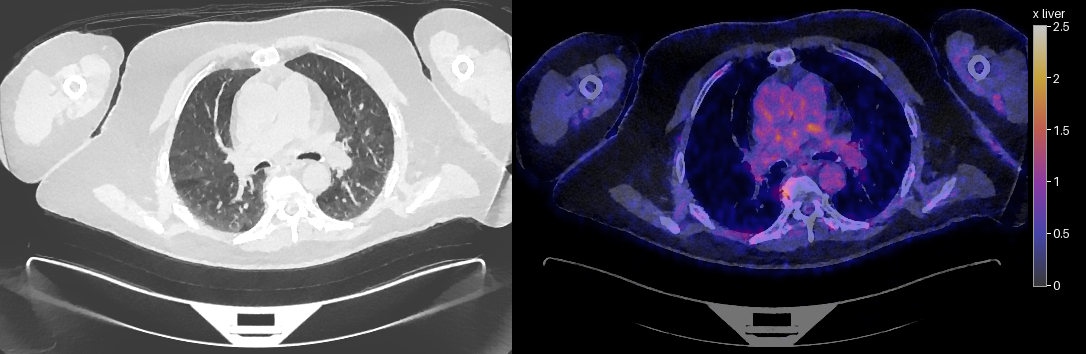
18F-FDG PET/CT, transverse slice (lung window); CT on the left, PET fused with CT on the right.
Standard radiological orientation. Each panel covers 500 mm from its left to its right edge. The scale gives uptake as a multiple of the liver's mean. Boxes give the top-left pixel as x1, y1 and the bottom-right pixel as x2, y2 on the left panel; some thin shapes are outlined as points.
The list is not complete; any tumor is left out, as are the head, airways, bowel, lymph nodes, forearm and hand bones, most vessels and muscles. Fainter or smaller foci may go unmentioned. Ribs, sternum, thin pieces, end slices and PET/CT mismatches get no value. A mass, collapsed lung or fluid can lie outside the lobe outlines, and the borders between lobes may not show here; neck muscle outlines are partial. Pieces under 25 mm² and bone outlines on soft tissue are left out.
Thoracic level.
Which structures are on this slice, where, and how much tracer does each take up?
The left lower lobe is at x1=318 y1=165 x2=387 y2=221, mean uptake 0.3 times the liver's. The right lower lobe is at x1=172 y1=171 x2=266 y2=233, mean uptake 0.3 times the liver's. Right middle lobe at x1=169 y1=137 x2=232 y2=176. Left upper lobe, x1=285 y1=51 x2=393 y2=171, mean uptake 0.2 times the liver's. The right upper lobe is at x1=173 y1=67 x2=258 y2=150 and x1=169 y1=163 x2=195 y2=176, mean uptake 0.2 times the liver's. Aorta x1=238 y1=86 x2=275 y2=125 and x1=302 y1=165 x2=329 y2=191: mean uptake 0.9 times the liver's. Pulmonary artery, outline 294,78 302,81 307,91 308,128 345,157 347,163 341,165 330,154 317,150 302,137 294,136 273,153 258,157 243,168 243,158 280,113 278,87, mean uptake 0.9 times the liver's. Left deep back muscles x1=298 y1=223 x2=327 y2=239: mean uptake 0.3 times the liver's. Right deep back muscles, x1=266 y1=223 x2=290 y2=245, mean uptake 0.6 times the liver's. Left humerus x1=453 y1=54 x2=475 y2=78: mean uptake 0.4 times the liver's. The right humerus is at x1=61 y1=73 x2=85 y2=98, mean uptake 0.4 times the liver's. Left scapula: x1=408 y1=179 x2=440 y2=211. The right scapula is at x1=146 y1=217 x2=162 y2=233. The sternum is at x1=252 y1=47 x2=278 y2=65. Vertebrae (parts of two levels) at x1=269 y1=177 x2=300 y2=187 and outline 298,197 303,199 304,208 314,215 323,228 316,228 303,218 295,222 282,219 271,233 265,233 278,213 279,200 and x1=293 y1=228 x2=297 y2=241. The right ribs are at outline 209,64 211,65 207,73 194,84 179,114 175,117 175,111 186,87 and x1=161 y1=154 x2=168 y2=182 and outline 267,198 275,203 276,209 263,235 231,243 231,239 249,231 261,220 269,207 and x1=174 y1=204 x2=199 y2=228. Left ribs at x1=320 y1=47 x2=365 y2=77 and x1=389 y1=104 x2=400 y2=136 and x1=385 y1=164 x2=397 y2=196 and outline 309,195 312,204 320,212 337,221 351,222 351,227 326,229 307,208 306,199.